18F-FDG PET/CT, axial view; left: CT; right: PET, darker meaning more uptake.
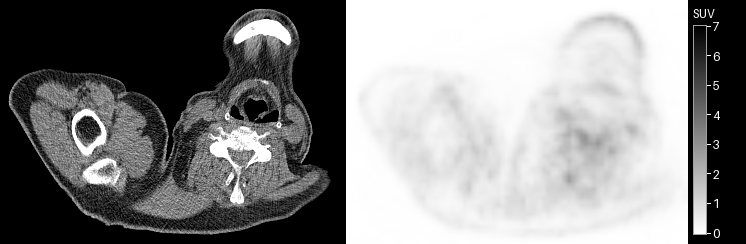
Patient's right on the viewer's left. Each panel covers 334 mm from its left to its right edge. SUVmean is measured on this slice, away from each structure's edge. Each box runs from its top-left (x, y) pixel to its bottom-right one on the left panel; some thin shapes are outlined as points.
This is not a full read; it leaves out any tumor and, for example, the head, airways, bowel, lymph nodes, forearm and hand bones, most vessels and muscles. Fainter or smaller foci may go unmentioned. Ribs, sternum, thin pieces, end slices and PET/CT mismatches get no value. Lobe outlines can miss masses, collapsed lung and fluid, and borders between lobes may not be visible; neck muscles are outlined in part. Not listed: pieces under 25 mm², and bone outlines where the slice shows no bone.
Level of the middle cervical spine.
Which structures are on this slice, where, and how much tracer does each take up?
[{"structure": "left deep back muscles (part)", "location": "(247, 171) to (269, 194)", "uptake": "SUVmean 1.2"}, {"structure": "right deep back muscles (part)", "location": "(199, 171) to (223, 193)", "uptake": "SUVmean 1.3"}, {"structure": "right humerus", "location": "(72, 108) to (105, 155)", "uptake": "SUVmean 0.4"}, {"structure": "right scapula", "location": "(84, 158) to (117, 183)", "uptake": "SUVmean 0.8"}, {"structure": "cervical vertebrae (parts of two levels)", "location": "(210, 129) to (271, 165) and (212, 144) to (220, 148) and (230, 160) to (238, 167) and (226, 174) to (232, 183) and (230, 183) to (243, 202)", "uptake": "SUVmean 2.2"}]